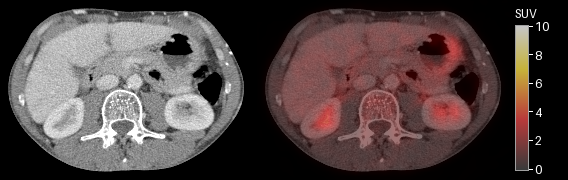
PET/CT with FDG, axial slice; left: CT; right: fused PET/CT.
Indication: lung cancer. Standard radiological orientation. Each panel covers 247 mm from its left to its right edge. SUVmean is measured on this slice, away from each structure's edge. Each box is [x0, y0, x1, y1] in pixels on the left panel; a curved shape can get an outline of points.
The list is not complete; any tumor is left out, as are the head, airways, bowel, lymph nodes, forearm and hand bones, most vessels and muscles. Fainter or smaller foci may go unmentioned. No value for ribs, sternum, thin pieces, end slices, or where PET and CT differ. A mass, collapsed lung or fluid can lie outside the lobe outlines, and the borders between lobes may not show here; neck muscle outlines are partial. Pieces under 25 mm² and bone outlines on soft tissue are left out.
The slice passes through the abdomen.
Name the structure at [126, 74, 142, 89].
Aorta.
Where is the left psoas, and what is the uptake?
At [143, 93, 167, 129]; SUVmean about 0.7.
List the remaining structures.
Left kidney: [165, 94, 213, 129]; SUVmean about 2.0
Left deep back muscles: [129, 139, 190, 167]; SUVmean about 0.6
Gallbladder: [74, 67, 84, 78]
Inferior vena cava: [97, 74, 117, 89]; SUVmean about 1.2
Right psoas: [85, 93, 100, 130]; SUVmean about 0.7
Liver: outline 117,22 162,25 173,28 174,32 159,43 134,50 111,47 87,66 74,64 71,67 79,84 76,93 58,104 45,120 35,121 26,104 24,88 41,48 78,25; SUVmean about 1.3
Vertebra: outline 115,90 136,94 142,113 140,123 146,130 164,134 164,137 146,135 142,143 138,143 128,133 134,122 117,120 110,124 116,133 111,136 107,147 103,147 105,141 100,137 81,140 101,129 101,108 106,97; SUVmean about 1.6
Pancreas: [103, 50, 157, 73]; SUVmean about 1.2
Left rib: [226, 84, 230, 92]
Stomach: [157, 34, 204, 73]; SUVmean about 1.5
Portal and splenic vein: [128, 59, 140, 61]
Right kidney: [43, 97, 84, 138]; SUVmean about 1.9
Right deep back muscles: [60, 141, 120, 169]; SUVmean about 0.6